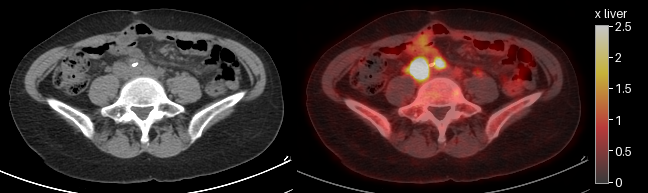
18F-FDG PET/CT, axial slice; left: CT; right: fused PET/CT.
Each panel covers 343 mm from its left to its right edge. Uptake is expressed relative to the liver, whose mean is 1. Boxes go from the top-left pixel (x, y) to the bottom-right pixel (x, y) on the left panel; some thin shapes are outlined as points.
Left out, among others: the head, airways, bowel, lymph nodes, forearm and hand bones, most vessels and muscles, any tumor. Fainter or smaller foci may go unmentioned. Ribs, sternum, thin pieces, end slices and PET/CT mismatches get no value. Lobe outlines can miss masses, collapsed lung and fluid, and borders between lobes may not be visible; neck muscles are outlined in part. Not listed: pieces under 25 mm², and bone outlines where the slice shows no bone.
Level of the iliac crests.
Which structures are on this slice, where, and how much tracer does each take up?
| Structure | Location | Uptake |
|---|---|---|
| left common iliac artery | (156, 68) to (164, 75) | - |
| right common iliac artery | (129, 58) to (137, 66) | - |
| left common iliac vein | (140, 65) to (157, 77) | - |
| right common iliac vein | (129, 69) to (136, 76) | - |
| left deep back muscles | (150, 125) to (187, 156) | mean uptake 0.3 times the liver's |
| right deep back muscles | (95, 125) to (139, 156) | mean uptake 0.3 times the liver's |
| left psoas | (168, 75) to (199, 102) | mean uptake 0.3 times the liver's |
| right psoas | (89, 74) to (118, 104) | mean uptake 0.3 times the liver's |
| left ilium | outline (238, 93) (243, 94) (234, 104) (216, 113) (200, 134) (192, 137) (189, 126) (194, 116) | mean uptake 0.7 times the liver's |
| right ilium | outline (50, 100) (60, 102) (87, 117) (92, 128) (89, 135) (85, 135) (75, 122) (53, 108) | mean uptake 0.8 times the liver's |
| vertebra | outline (139, 78) (155, 81) (166, 98) (183, 109) (173, 116) (154, 116) (144, 142) (141, 140) (141, 127) (135, 119) (131, 117) (117, 122) (101, 113) (103, 108) (119, 99) (127, 84) | mean uptake 0.8 times the liver's |
Further areas of uptake in the abdomen or pelvis: (112, 58) to (131, 79) and (138, 59) to (147, 67); highest among them: peak above 2.5 times the liver's mean, the top of the scale.